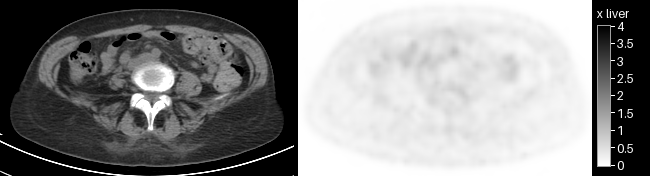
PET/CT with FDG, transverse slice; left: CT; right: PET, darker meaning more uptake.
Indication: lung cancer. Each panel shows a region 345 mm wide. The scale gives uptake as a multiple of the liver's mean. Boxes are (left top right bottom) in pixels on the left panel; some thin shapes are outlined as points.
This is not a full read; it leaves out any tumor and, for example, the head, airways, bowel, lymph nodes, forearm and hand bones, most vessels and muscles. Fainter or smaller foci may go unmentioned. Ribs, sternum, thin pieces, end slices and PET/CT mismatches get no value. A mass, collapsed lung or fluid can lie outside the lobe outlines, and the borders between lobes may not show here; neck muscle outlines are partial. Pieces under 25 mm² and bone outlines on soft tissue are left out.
Abdomen.
Left common iliac artery: (152 48 160 56). Right common iliac artery: (120 51 129 63). Left common iliac vein at (140 53 154 61). Right common iliac vein: (128 58 141 69). The left deep back muscles are at (156 109 200 139), mean uptake 0.3 times the liver's. Right deep back muscles (96 104 144 136): mean uptake 0.3 times the liver's. Left psoas, (180 73 199 95), mean uptake 0.3 times the liver's. Right psoas (108 68 124 87): mean uptake 0.4 times the liver's. Vertebrae (parts of two levels): (135 66 173 91) and (130 94 142 105) and (161 96 170 104) and (136 100 164 129).